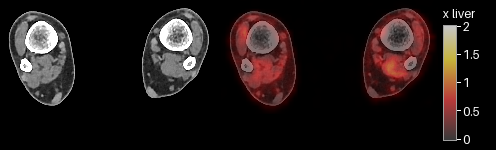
PET/CT with FDG, axial slice; left: CT; right: fused PET/CT.
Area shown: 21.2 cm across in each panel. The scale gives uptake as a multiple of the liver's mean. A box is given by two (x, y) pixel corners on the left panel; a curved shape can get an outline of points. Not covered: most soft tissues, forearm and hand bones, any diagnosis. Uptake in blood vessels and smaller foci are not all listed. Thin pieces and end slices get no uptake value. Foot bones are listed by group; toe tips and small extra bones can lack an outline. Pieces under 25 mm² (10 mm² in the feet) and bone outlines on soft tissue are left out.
Lower legs.
[{"structure": "left fibula", "location": "(183, 56)-(196, 70)"}, {"structure": "right fibula", "location": "(20, 59)-(32, 71)"}, {"structure": "left tibia", "location": "(159, 19)-(193, 50)", "uptake": "mean uptake 0.1 times the liver's"}, {"structure": "right tibia", "location": "(25, 20)-(58, 53)", "uptake": "mean uptake 0.1 times the liver's"}]